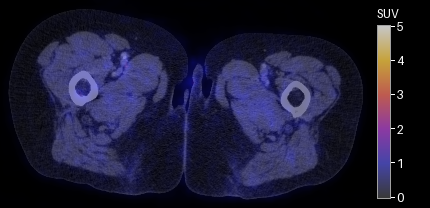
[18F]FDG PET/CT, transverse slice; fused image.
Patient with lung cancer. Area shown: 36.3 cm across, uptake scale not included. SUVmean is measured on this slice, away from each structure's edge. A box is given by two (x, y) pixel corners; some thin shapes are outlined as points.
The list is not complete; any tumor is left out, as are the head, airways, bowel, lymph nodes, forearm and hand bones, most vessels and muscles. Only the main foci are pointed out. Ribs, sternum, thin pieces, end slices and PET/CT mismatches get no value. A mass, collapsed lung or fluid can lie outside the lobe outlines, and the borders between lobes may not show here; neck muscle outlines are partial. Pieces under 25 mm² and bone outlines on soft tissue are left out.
Level of the upper thighs, below the pelvic bones.
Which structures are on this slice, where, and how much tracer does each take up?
The left gluteus maximus is at (247, 128)-(314, 183), SUVmean about 0.5. Right gluteus maximus, (56, 117)-(120, 172), SUVmean about 0.6. The left femur is at (281, 81)-(309, 116), SUVmean about 0.4. The right femur is at (69, 71)-(97, 105), SUVmean about 0.8.